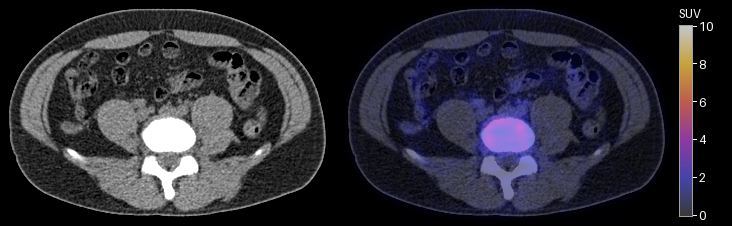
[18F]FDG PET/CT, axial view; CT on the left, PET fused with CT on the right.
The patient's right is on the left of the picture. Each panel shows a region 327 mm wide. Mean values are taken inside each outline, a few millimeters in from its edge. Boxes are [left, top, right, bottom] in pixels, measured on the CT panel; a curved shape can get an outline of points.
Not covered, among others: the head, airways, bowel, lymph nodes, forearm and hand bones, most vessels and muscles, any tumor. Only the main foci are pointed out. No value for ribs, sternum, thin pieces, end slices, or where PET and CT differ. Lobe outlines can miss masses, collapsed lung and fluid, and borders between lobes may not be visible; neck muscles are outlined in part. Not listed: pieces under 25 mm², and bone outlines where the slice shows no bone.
Lower abdomen, at the iliac crests.
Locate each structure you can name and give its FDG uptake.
Outlined structures:
Left common iliac artery: [178, 104, 187, 114]
Right common iliac artery: [133, 98, 146, 108]
Left common iliac vein: [159, 106, 180, 116]
Right common iliac vein: [136, 107, 149, 120]
Left deep back muscles: [178, 164, 240, 206]; SUVmean about 0.5
Right deep back muscles: [101, 164, 161, 206]; SUVmean about 0.4
Left psoas: [190, 97, 230, 149]; SUVmean about 0.5
Right psoas: [98, 100, 138, 146]; SUVmean about 0.4
Left ilium: [252, 148, 265, 157]
Right ilium: [65, 148, 84, 160]
Vertebrae (parts of two levels): [142, 118, 194, 151] and [142, 157, 153, 171] and [183, 157, 198, 171] and outline 151,161 155,161 162,171 171,175 182,163 190,166 191,173 171,178 173,196 170,199 165,196 163,181 146,171; SUVmean about 2.8